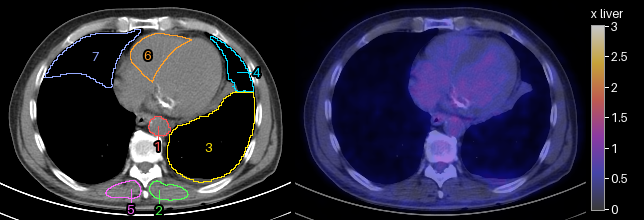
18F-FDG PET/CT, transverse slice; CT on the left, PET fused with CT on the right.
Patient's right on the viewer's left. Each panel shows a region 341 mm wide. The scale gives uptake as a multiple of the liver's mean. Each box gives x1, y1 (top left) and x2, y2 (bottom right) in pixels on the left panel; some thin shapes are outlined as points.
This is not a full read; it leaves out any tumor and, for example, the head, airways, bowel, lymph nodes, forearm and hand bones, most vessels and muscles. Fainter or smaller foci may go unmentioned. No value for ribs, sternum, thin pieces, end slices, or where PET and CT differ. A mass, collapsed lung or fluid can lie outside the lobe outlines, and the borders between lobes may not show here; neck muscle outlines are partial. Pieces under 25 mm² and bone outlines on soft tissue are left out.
The slice passes through the chest.
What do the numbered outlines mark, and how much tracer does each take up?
1: aorta, mean uptake 0.8 times the liver's
2: left deep back muscles, mean uptake 0.3 times the liver's
3: left lower lobe, mean uptake 0.3 times the liver's
4: left upper lobe, mean uptake 0.3 times the liver's
5: right deep back muscles, mean uptake 0.3 times the liver's
6: right ventricle, mean uptake 0.6 times the liver's
7: right middle lobe, mean uptake 0.2 times the liver's
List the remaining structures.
Right lower lobe: x1=38 y1=74 x2=134 y2=183; mean uptake 0.2 times the liver's
Myocardium: outline 196,39 208,42 218,52 221,62 220,81 203,110 193,114 180,114 175,109 196,102 212,81 214,61 209,51 199,45 190,47 160,81 157,89 153,81 161,66 177,48; mean uptake 0.5 times the liver's
Left atrium: x1=150 y1=93 x2=172 y2=109
Right atrium: x1=112 y1=62 x2=152 y2=107; mean uptake 0.8 times the liver's
Left ventricle: x1=158 y1=46 x2=213 y2=108; mean uptake 0.7 times the liver's
Sternum: x1=127 y1=18 x2=158 y2=29
Vertebrae (parts of two levels): x1=130 y1=134 x2=161 y2=162 and x1=150 y1=165 x2=159 y2=171 and x1=131 y1=166 x2=137 y2=171 and x1=130 y1=171 x2=161 y2=185
Right ribs: x1=36 y1=66 x2=45 y2=85 and x1=30 y1=101 x2=35 y2=119 and x1=35 y1=135 x2=44 y2=152 and x1=54 y1=171 x2=85 y2=190
Left ribs: x1=213 y1=31 x2=226 y2=41 and x1=248 y1=64 x2=257 y2=84 and x1=255 y1=105 x2=261 y2=126 and x1=244 y1=141 x2=254 y2=161 and x1=197 y1=178 x2=230 y2=192